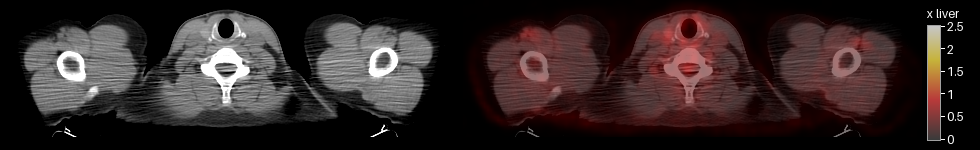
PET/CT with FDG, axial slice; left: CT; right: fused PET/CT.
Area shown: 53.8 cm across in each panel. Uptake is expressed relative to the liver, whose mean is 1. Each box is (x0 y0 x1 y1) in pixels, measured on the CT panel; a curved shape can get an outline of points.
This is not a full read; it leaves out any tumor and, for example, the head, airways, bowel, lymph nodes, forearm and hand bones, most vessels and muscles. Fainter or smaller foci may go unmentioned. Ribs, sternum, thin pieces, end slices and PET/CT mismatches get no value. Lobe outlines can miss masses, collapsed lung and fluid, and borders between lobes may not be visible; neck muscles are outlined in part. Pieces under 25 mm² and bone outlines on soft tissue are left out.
The slice passes through the lower neck.
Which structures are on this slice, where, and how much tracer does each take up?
Right thyroid lobe: (203 29 208 37). Left deep back muscles (part), (233 82 253 105), mean uptake 0.3 times the liver's. Right deep back muscles (part), (193 78 217 103), mean uptake 0.3 times the liver's. The left humerus is at (369 47 397 77), mean uptake 0.3 times the liver's. The right humerus is at (57 51 84 81), mean uptake 0.3 times the liver's. The cervical vertebra is at outline 223,48 231,49 244,60 255,60 248,67 247,73 235,79 230,87 229,99 225,102 221,85 202,70 201,63 196,59 197,56 204,59, mean uptake 0.5 times the liver's.